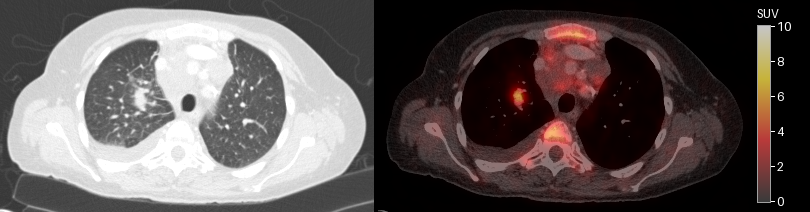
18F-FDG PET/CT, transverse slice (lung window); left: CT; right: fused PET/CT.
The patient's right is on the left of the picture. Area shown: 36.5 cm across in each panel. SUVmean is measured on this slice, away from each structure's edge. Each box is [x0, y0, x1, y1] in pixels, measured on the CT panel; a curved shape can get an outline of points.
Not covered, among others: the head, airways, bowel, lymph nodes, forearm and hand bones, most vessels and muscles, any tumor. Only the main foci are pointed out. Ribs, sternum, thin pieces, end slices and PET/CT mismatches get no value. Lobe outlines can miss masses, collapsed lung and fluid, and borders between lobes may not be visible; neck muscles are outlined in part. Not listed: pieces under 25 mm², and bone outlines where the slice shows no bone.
Thoracic level.
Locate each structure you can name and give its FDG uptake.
Left upper lobe, [200, 37, 285, 167], SUVmean about 0.3. Right upper lobe, [83, 37, 174, 147], SUVmean about 0.5. The left deep back muscles are at [180, 170, 208, 187], SUVmean about 0.7. Right deep back muscles [143, 167, 171, 186]: SUVmean about 0.5. Left scapula: outline 303,137 311,137 314,142 311,145 304,147 298,153 289,167 279,173 268,177 262,183 259,190 254,190 253,186 257,185 271,174 284,168 293,159. The right scapula is at outline 49,123 60,125 75,156 98,179 94,178 73,157 66,142 61,137 47,129. The sternum is at [166, 23, 217, 39]. Vertebrae (parts of two levels) at [167, 122, 192, 140] and [147, 142, 206, 174]. Right ribs: [95, 47, 110, 62] and [77, 91, 83, 107] and [78, 123, 87, 144] and [141, 140, 163, 164] and [97, 159, 124, 170]. The left ribs are at [269, 50, 281, 67] and [286, 96, 293, 112] and [278, 128, 288, 146] and [194, 143, 211, 168] and [235, 162, 265, 176].
Focal uptake in the right lung field, in or next to the right upper lobe, at [135, 90, 145, 101]: peak SUV 5.7 in this picture. Focal uptake at the edge of the sternum, at [183, 32, 204, 38]: peak SUV 5.2 in this picture.